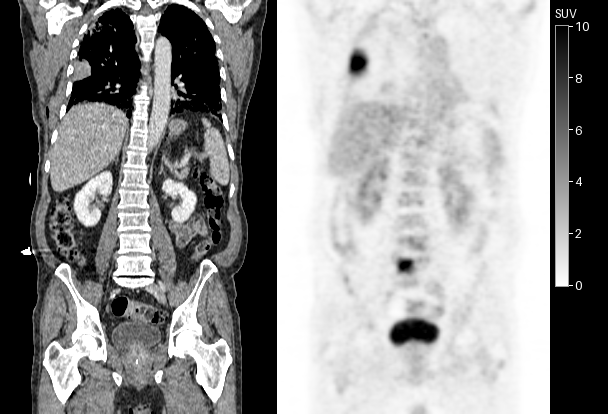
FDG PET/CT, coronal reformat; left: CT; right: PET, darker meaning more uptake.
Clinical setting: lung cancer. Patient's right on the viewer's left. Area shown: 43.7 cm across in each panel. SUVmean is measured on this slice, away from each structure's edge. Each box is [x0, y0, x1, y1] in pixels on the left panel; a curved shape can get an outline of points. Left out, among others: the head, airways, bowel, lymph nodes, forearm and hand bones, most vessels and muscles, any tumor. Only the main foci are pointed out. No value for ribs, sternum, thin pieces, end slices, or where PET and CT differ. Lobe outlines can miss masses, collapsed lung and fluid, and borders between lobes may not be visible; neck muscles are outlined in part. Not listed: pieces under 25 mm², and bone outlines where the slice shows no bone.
The plane lies in the back part of the trunk.
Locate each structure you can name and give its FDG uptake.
| Structure | Location | Uptake |
|---|---|---|
| left adrenal gland | [158, 161, 164, 175] | - |
| right adrenal gland | [112, 152, 118, 164] | - |
| urinary bladder | [112, 324, 159, 347] | peak above SUV 10, the top of the scale |
| left kidney | [162, 178, 196, 222] | SUVmean 3.0, similar to the liver |
| right kidney | [74, 170, 111, 226] | SUVmean 3.0, similar to the liver |
| liver | [50, 103, 127, 192] | SUVmean 2.7 |
| left lower lobe | [182, 79, 219, 110] and [171, 71, 177, 80] and [182, 101, 188, 108] and [178, 92, 180, 95] | SUVmean 0.8, well below the liver |
| right lower lobe | [71, 62, 139, 117] and [66, 103, 69, 110] | SUVmean 1.3, below the liver |
| right middle lobe | [73, 81, 80, 87] | - |
| left upper lobe | [158, 4, 219, 87] | SUVmean 0.7, well below the liver |
| right upper lobe | [80, 9, 137, 78] | SUVmean 1.0, well below the liver |
| pancreas | [173, 169, 188, 179] | - |
| spleen | [202, 120, 228, 184] | SUVmean 2.1, below the liver |
| stomach | [168, 120, 187, 134] | SUVmean 2.1, below the liver |
| aorta | [147, 37, 170, 149] | SUVmean 2.4, similar to the liver |
| left iliac artery | [158, 281, 165, 291] | - |
| left iliac vein | [146, 283, 165, 302] | SUVmean 2.1, below the liver |
| portal and splenic vein | [174, 154, 189, 169] | - |
| left gluteus medius | [207, 274, 229, 334] | SUVmean 0.8 |
| right gluteus medius | [40, 277, 64, 346] | SUVmean 0.8 |
| left gluteus minimus | [197, 288, 212, 338] | SUVmean 0.8 |
| right gluteus minimus | [57, 288, 76, 342] | SUVmean 0.8 |
| left iliopsoas | outline 151,195 153,195 173,253 173,284 177,285 180,281 185,281 198,268 198,280 195,286 184,301 176,306 168,299 168,288 160,274 156,261 154,240 152,239 152,230 154,229 150,220 152,206 149,199 | SUVmean 0.8 |
| right psoas | [95, 193, 117, 273] | SUVmean 0.8 |
| right iliopsoas | [74, 277, 100, 304] | SUVmean 0.8 |
| left ilium and acetabulum | outline 205,259 212,262 216,271 213,271 204,281 196,300 195,317 196,323 200,326 200,332 198,334 193,334 192,332 180,334 176,339 176,344 184,353 169,357 168,341 172,315 196,286 199,280 200,264 | SUVmean 1.4 |
| left inferior pubic (ischiopubic) ramus | [154, 369, 161, 383] | - |
| right ilium and acetabulum | outline 62,262 67,264 69,268 70,278 76,291 94,307 98,315 99,325 103,333 104,349 106,350 106,359 104,361 102,359 91,359 91,354 96,347 90,338 87,336 74,338 73,333 77,329 77,305 69,288 55,274 56,268 | SUVmean 1.3 |
| right inferior pubic (ischiopubic) ramus and ischium | [112, 373, 120, 385] | - |
| sacrum | [115, 277, 151, 287] | SUVmean 2.4 |
| right clavicle | [79, 0, 86, 1] | - |
| left femur | [175, 330, 231, 402] | SUVmean 1.1 |
| right femur | [43, 335, 96, 404] | SUVmean 1.1 |
| left humerus | [225, 0, 250, 12] | SUVmean 0.5 |
| right humerus | [40, 0, 55, 10] | SUVmean 0.6 |
| left scapula | [205, 0, 240, 23] | SUVmean 1.1 |
| right scapula | [46, 2, 80, 35] | SUVmean 1.1 |
| vertebrae (parts of 14 levels) | [122, 0, 139, 8] and [149, 0, 165, 8] and [136, 15, 155, 31] and [140, 32, 154, 46] and [141, 45, 151, 57] and [136, 94, 147, 98] and [133, 101, 147, 115] and [131, 116, 146, 132] and [129, 133, 146, 149] and [126, 152, 145, 168] and [121, 170, 147, 186] and [118, 189, 148, 207] and [118, 212, 150, 229] and [118, 234, 150, 252] and [113, 257, 153, 274] | SUVmean 2.4 outside the foci |
| right ribs | outline 110,0 121,0 121,3 120,5 112,5 108,6 107,8 103,8 102,10 94,14 99,7 103,6 and [130, 13, 135, 21] and [79, 24, 86, 35] and [73, 39, 78, 46] and [70, 51, 76, 59] and [67, 66, 72, 76] and [66, 82, 71, 96] and [60, 105, 64, 117] and [51, 131, 56, 143] and [44, 161, 48, 171] | - |
| left ribs | outline 169,0 187,0 188,2 193,4 198,10 195,10 190,6 182,5 181,3 176,3 175,1 and [155, 13, 159, 20] and [206, 19, 212, 29] and [214, 36, 219, 42] and [217, 51, 222, 61] and [220, 67, 224, 80] and [221, 88, 224, 100] and [223, 114, 228, 130] and [229, 146, 233, 158] and [230, 184, 233, 196] | - |
Increased uptake in or close to the left kidney lies at [180, 210, 182, 216]; peak SUV 4.3 in this picture. Increased uptake in or close to the right kidney lies at [82, 182, 89, 196], [90, 172, 95, 179] and [102, 172, 108, 179]; highest among them: peak SUV 4.9 in this picture.
There is a focus of increased uptake in the chest, right of the midline, next to the right upper lobe (peak above SUV 10, the top of the scale), at [71, 49, 90, 78]. A focus of increased uptake lies in the spine, at [119, 257, 137, 274]; peak above SUV 10, the top of the scale. Focal uptake in the spine, at [139, 244, 144, 248]: peak SUV 4.7 in this picture. There is a focus of increased uptake in the spine (peak SUV 4.6 in this picture), at [132, 238, 136, 244].